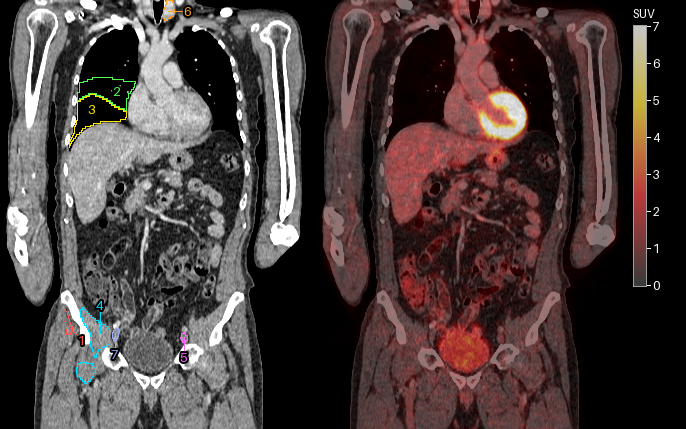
18F-FDG PET/CT, coronal view; CT on the left, PET fused with CT on the right.
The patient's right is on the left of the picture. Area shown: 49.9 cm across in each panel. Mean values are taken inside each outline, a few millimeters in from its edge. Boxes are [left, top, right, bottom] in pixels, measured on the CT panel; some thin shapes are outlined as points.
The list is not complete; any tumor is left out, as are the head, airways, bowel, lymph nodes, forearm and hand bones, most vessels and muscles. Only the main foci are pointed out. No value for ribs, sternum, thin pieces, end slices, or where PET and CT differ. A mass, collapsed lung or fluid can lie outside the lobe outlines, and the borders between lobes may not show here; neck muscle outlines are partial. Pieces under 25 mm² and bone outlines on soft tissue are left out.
The plane lies in the middle of the trunk.
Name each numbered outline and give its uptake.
1: right gluteus minimus
2: right middle lobe, SUVmean about 0.3
3: right lower lobe, SUVmean about 0.2
4: right iliopsoas, SUVmean about 0.7
5: left external iliac vein
6: left thyroid lobe, SUVmean about 1.5
7: right iliac vein
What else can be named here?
Urinary bladder: [123, 332, 171, 370]; peak SUV 3.7 in this picture
Gallbladder: [105, 180, 114, 190]
Liver: [68, 124, 187, 222]; SUVmean about 1.6
Left lower lobe: [212, 114, 241, 145]; SUVmean about 0.1
Left upper lobe: [174, 30, 235, 117]; SUVmean about 0.3
Right upper lobe: [80, 26, 137, 81]; SUVmean about 0.3
Pancreas: [124, 178, 149, 213] and [163, 169, 181, 186]; SUVmean about 1.2
Stomach: [169, 150, 192, 169]; SUVmean about 2.0
Right thyroid lobe: [143, 0, 152, 16]; SUVmean about 1.4
Myocardium: outline 178,90 192,90 205,99 211,111 211,121 206,132 201,136 182,138 181,136 173,136 169,132 163,109 170,112 175,125 183,133 196,133 204,126 206,119 204,105 199,99 196,96 177,98 174,92; SUVmean about 6.8
Right atrium: [127, 84, 161, 132]; SUVmean about 1.2
Left ventricle: [164, 94, 205, 132]; SUVmean about 5.2
Right ventricle: [153, 112, 170, 136]; SUVmean about 1.2
Aorta: [141, 43, 171, 104]; SUVmean about 1.3
Left iliac artery: [182, 326, 187, 332]
Right iliac artery: [113, 320, 119, 327]
Portal and splenic vein: [141, 182, 151, 188] and [124, 163, 130, 168] and [162, 176, 168, 181]
Pulmonary artery: [162, 62, 181, 87]; SUVmean about 1.3
Left gluteus medius: [241, 322, 243, 329]
Left gluteus minimus: [229, 307, 240, 340]; SUVmean about 0.7
Left iliopsoas: [188, 300, 227, 347] and [202, 360, 224, 387]; SUVmean about 0.7
Left hip bone around the acetabulum: [173, 343, 201, 368]; SUVmean about 0.7
Left ilium: outline 233,292 241,292 243,297 241,301 234,305 228,319 223,322 217,344 212,344 211,346 211,333 214,326 225,316 230,296; SUVmean about 0.8
Left pubic body: [151, 371, 164, 389]; SUVmean about 1.0
Right ilium: outline 65,290 68,290 72,296 79,317 88,332 89,340 86,344 80,338 80,326 71,316 68,305 61,301 61,294; SUVmean about 0.6
Right hip bone: [102, 348, 128, 368]; SUVmean about 0.7
Right pubic bone: [131, 369, 148, 389]; SUVmean about 1.1
Left clavicle: [221, 7, 231, 16]
Right clavicle: [81, 0, 95, 10]
Left humerus: [260, 19, 294, 237]; SUVmean about 0.4
Right humerus: [25, 7, 56, 130] and [8, 206, 26, 226]; SUVmean about 0.4
Left scapula: [251, 24, 258, 31]
Right scapula: [65, 11, 73, 21] and [35, 0, 45, 6]; SUVmean about 0.8
Right ribs: [108, 26, 121, 31] and [90, 39, 95, 46] and [79, 56, 83, 65] and [74, 77, 78, 83] and [72, 96, 76, 106] and [71, 116, 75, 126] and [65, 135, 69, 143] and [63, 165, 67, 175] and [65, 193, 72, 205] and [63, 219, 67, 222]
Left ribs: [192, 26, 205, 31] and [218, 39, 223, 48] and [230, 56, 234, 65] and [233, 75, 237, 81] and [237, 92, 241, 100] and [236, 111, 240, 119] and [240, 131, 245, 141] and [244, 161, 248, 173] and [240, 195, 246, 209]